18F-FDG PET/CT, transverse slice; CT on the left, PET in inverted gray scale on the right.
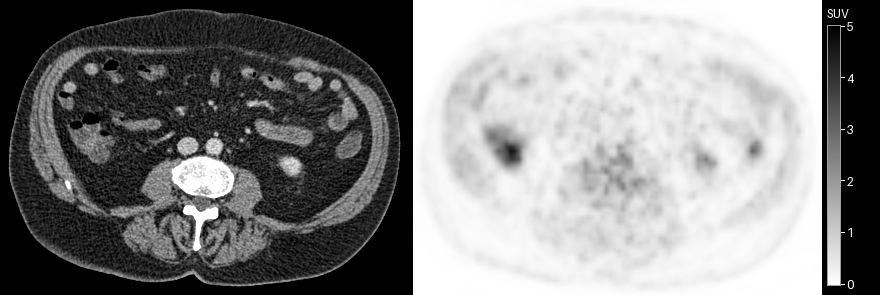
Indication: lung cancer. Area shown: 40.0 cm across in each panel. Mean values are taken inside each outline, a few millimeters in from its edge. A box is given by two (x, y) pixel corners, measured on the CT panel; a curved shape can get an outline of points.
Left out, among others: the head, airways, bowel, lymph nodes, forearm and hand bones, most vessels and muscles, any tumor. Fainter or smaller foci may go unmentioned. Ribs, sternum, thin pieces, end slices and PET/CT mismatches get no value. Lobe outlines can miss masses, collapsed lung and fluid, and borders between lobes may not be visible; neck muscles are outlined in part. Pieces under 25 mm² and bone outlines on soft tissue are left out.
Abdomen.
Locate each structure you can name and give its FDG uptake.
[{"structure": "left kidney", "location": "(279, 156)-(300, 175)"}, {"structure": "aorta", "location": "(206, 138)-(222, 154)", "uptake": "mean SUV 1.2"}, {"structure": "IVC", "location": "(178, 136)-(197, 154)", "uptake": "mean SUV 1.2"}, {"structure": "left paraspinal muscles", "location": "(204, 221)-(263, 264)", "uptake": "mean SUV 0.6"}, {"structure": "right paraspinal muscles", "location": "(127, 216)-(191, 258)", "uptake": "mean SUV 0.6"}, {"structure": "left psoas muscle", "location": "(233, 170)-(258, 209)", "uptake": "mean SUV 0.9"}, {"structure": "right psoas muscle", "location": "(144, 162)-(171, 201)", "uptake": "mean SUV 0.8"}, {"structure": "vertebra", "location": "(179, 158)-(229, 197) and outline (188, 205) (201, 213) (213, 208) (217, 209) (215, 218) (207, 218) (202, 222) (197, 249) (193, 247) (196, 221) (191, 214) (184, 211)", "uptake": "mean SUV 1.4"}]
There is increased uptake outside the named organs at (95, 147)-(102, 157) (SUV up to 4.6 here).